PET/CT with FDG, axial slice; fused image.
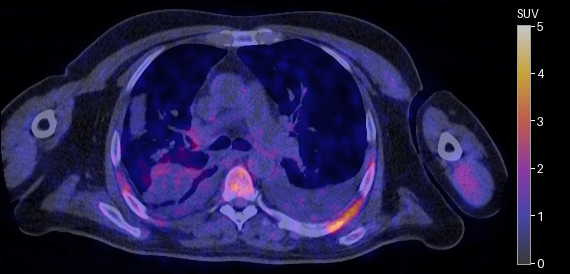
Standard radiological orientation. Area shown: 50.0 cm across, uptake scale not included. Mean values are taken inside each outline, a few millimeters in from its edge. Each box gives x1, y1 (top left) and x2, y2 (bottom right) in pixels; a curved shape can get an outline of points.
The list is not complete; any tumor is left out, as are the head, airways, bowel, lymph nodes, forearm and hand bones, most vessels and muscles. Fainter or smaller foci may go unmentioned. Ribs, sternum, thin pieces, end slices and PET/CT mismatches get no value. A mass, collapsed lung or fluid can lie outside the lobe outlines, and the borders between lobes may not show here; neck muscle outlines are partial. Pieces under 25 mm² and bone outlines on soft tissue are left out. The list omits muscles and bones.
The slice passes through the chest.
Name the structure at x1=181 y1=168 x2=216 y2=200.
Lower lobe of the right lung.
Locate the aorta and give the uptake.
At x1=211 y1=74 x2=242 y2=107 and x1=248 y1=148 x2=274 y2=176; mean SUV 0.9.
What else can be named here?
Upper lobe of the left lung: x1=238 y1=40 x2=365 y2=156; mean SUV 0.6
Lower lobe of the left lung: x1=280 y1=145 x2=364 y2=188; mean SUV 0.7
Pulmonary artery: outline 251,84 262,87 268,115 293,139 291,152 274,155 252,132 245,116 237,115 228,123 215,126 223,114 238,109 and x1=197 y1=128 x2=213 y2=138; mean SUV 0.9
Upper lobe of the right lung: outline 180,45 202,45 225,53 208,68 187,105 188,128 169,122 168,114 175,118 179,116 174,106 166,111 159,105 155,108 156,123 165,122 167,130 180,134 181,144 177,144 174,138 165,137 167,144 150,148 144,160 149,165 146,175 139,181 145,184 145,188 139,190 123,161 124,119 129,109 126,139 135,149 161,139 143,140 151,129 147,127 149,100 146,100 146,92 134,95 132,91 141,74 157,57 and x1=169 y1=151 x2=206 y2=167; mean SUV 0.6
A focus of increased uptake lies in the chest, left of the midline, next to a left rib, at x1=330 y1=201 x2=360 y2=231; SUV up to 3.8 here.